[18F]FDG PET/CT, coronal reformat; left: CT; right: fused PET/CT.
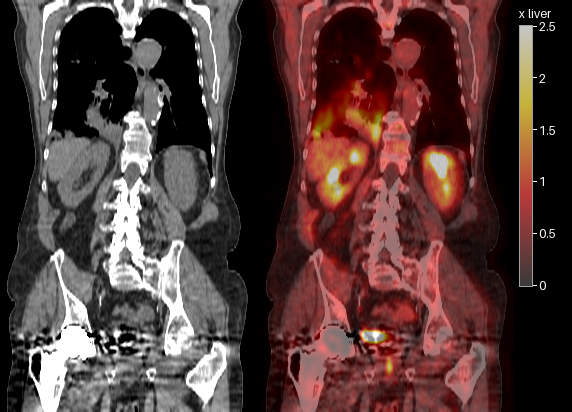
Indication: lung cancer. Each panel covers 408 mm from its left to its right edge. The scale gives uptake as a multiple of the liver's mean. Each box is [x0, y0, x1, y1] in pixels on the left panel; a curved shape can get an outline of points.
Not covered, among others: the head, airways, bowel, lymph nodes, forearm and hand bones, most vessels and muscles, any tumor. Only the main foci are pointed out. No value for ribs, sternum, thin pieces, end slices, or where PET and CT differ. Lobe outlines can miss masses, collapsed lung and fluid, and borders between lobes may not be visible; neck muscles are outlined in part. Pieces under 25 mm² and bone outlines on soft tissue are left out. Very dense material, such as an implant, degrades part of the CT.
The plane lies in the back part of the trunk.
[{"structure": "left kidney", "location": "[163, 147, 198, 211]", "uptake": "above the display maximum of 2.5 x liver"}, {"structure": "right kidney", "location": "[58, 144, 109, 208]", "uptake": "about 1.7 x liver"}, {"structure": "liver", "location": "[48, 137, 89, 180]", "uptake": "mean uptake on this slice 1.1 times the whole liver's mean"}, {"structure": "lower lobe of the left lung", "location": "[156, 87, 209, 152] and [209, 153, 211, 174]", "uptake": "about 0.2 x liver"}, {"structure": "lower lobe of the right lung", "location": "outline 106,69 104,77 101,74 98,74 97,77 88,77 85,83 79,87 79,90 75,90 71,94 71,99 68,102 59,103 55,114 56,106 58,105 58,78 61,78 62,75 94,75 95,72 105,72 and [106, 62, 135, 99]", "uptake": "about 0.3 x liver"}, {"structure": "upper lobe of the left lung", "location": "[136, 9, 201, 93]", "uptake": "about 0.2 x liver"}, {"structure": "upper lobe of the right lung", "location": "[58, 9, 130, 77]", "uptake": "about 0.2 x liver"}, {"structure": "aorta", "location": "[144, 84, 161, 124] and [138, 41, 161, 68]", "uptake": "about 0.7 x liver"}, {"structure": "pulmonary artery", "location": "[161, 81, 169, 93]"}, {"structure": "left paraspinal muscles", "location": "[144, 212, 163, 239]"}, {"structure": "left gluteus medius", "location": "[182, 250, 225, 336]", "uptake": "about 0.4 x liver"}, {"structure": "right gluteus medius", "location": "[25, 262, 55, 336]", "uptake": "about 0.4 x liver"}, {"structure": "left gluteus minimus", "location": "[188, 309, 205, 333]"}, {"structure": "right gluteus minimus", "location": "[52, 293, 65, 330]", "uptake": "about 0.5 x liver"}, {"structure": "right iliopsoas muscle", "location": "[64, 262, 91, 302]", "uptake": "about 0.6 x liver"}, {"structure": "right psoas muscle", "location": "[101, 194, 106, 199] and [98, 218, 102, 221]"}, {"structure": "left iliac bone and acetabulum", "location": "[160, 240, 193, 355]", "uptake": "about 0.6 x liver"}, {"structure": "left ischiopubic ramus", "location": "[146, 368, 155, 380]"}, {"structure": "right pelvic bone", "location": "outline 57,250 62,250 63,253 63,261 61,262 63,283 69,292 74,293 74,296 82,303 87,315 91,331 91,342 95,352 94,355 86,355 85,358 82,358 83,350 78,342 64,342 61,339 66,306 55,262 51,261 51,256", "uptake": "about 0.4 x liver"}, {"structure": "right ischiopubic ramus", "location": "[106, 368, 114, 383]"}, {"structure": "sacrum", "location": "[110, 259, 163, 296]", "uptake": "about 0.6 x liver"}, {"structure": "left femur", "location": "[187, 343, 225, 405] and [177, 334, 192, 349]", "uptake": "about 0.5 x liver"}, {"structure": "right femur", "location": "[29, 331, 90, 411]", "uptake": "about 0.4 x liver"}, {"structure": "left scapula", "location": "outline 185,0 191,0 192,3 198,3 199,6 208,6 209,9 211,43 214,50 218,78 216,102 212,96 215,62 210,43 210,31 203,16 199,15 198,11 194,11 190,5 187,5", "uptake": "about 0.5 x liver"}, {"structure": "right scapula", "location": "outline 53,0 68,0 68,2 66,5 60,5 55,11 51,11 44,22 40,59 40,74 45,94 44,99 42,99 40,90 40,50 43,9 46,3 52,3", "uptake": "about 0.6 x liver"}, {"structure": "vertebrae (parts of 12 levels)", "location": "[114, 0, 120, 2] and [135, 0, 141, 2] and [114, 0, 151, 21] and [122, 22, 135, 33] and [125, 34, 132, 36] and [127, 119, 149, 136] and [122, 137, 150, 158] and [122, 156, 147, 174] and [114, 178, 127, 205] and [130, 178, 148, 205] and outline 118,194 120,205 124,206 125,203 128,203 130,209 135,208 138,197 140,208 134,212 134,221 131,227 128,227 127,224 127,214 123,215 122,224 119,224 117,209 103,208 103,203 113,203 and outline 114,215 116,215 116,221 119,225 124,225 126,222 128,228 133,227 137,215 139,227 136,228 132,242 129,242 125,230 120,239 118,239 116,230 102,230 100,225 110,225 114,221 and [104, 234, 124, 252] and [126, 234, 140, 252] and [103, 253, 134, 274] and [133, 256, 151, 267]", "uptake": "about 0.8 x liver"}, {"structure": "right ribs", "location": "[78, 3, 92, 8] and [96, 3, 112, 8] and [66, 16, 70, 21] and [55, 31, 59, 40] and [53, 47, 56, 55] and [53, 62, 56, 71] and [53, 81, 56, 90] and [52, 100, 55, 108] and [48, 122, 51, 133] and [44, 150, 47, 158] and [42, 181, 45, 189]"}, {"structure": "left ribs", "location": "[149, 0, 165, 8] and [180, 12, 187, 18] and [138, 19, 140, 24] and [193, 28, 197, 36] and [195, 44, 199, 49] and [198, 59, 201, 68] and [199, 75, 202, 86] and [202, 97, 205, 105] and [208, 119, 211, 127] and [211, 144, 214, 155] and [211, 178, 214, 186]"}]
On PET there is increased uptake at [171, 153, 189, 177] and [185, 184, 189, 193], in or next to the left kidney (highest among them: peak above the display maximum of 2.5 x liver). On PET there is increased uptake at [68, 169, 81, 196] and [92, 153, 99, 161], in or next to the right kidney (brightest of these: peak above the display maximum of 2.5 x liver).
A focus of increased uptake lies in the chest, right of the midline, at [110, 112, 123, 136]; up to 2.3 x liver. Focal uptake in the right lung field, at [54, 112, 72, 133]: up to 1.9 x liver. Focal uptake in the chest, right of the midline, at [92, 112, 103, 118]: up to 1.6 x liver.
There is also increased uptake at [103, 331, 125, 342] (peak above the display maximum of 2.5 x liver).